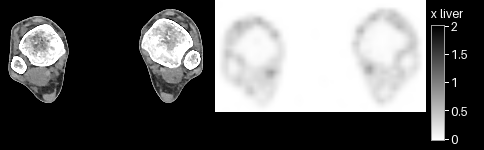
[18F]FDG PET/CT, axial view; left: CT; right: PET, darker meaning more uptake.
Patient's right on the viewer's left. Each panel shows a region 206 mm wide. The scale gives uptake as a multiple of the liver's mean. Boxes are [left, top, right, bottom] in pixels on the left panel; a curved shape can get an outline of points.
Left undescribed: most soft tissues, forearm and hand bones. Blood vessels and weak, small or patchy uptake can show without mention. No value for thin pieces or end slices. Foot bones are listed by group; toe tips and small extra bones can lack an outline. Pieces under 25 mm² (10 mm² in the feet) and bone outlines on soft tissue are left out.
Lower legs.
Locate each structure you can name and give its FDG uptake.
Anatomy and uptake:
- Left fibula: [183, 49, 200, 69]; mean uptake 0.1 times the liver's
- Right fibula: [11, 57, 26, 74]
- Left tibia: [143, 18, 192, 68]; mean uptake 0.1 times the liver's
- Right tibia: [18, 24, 65, 66]; mean uptake 0.1 times the liver's